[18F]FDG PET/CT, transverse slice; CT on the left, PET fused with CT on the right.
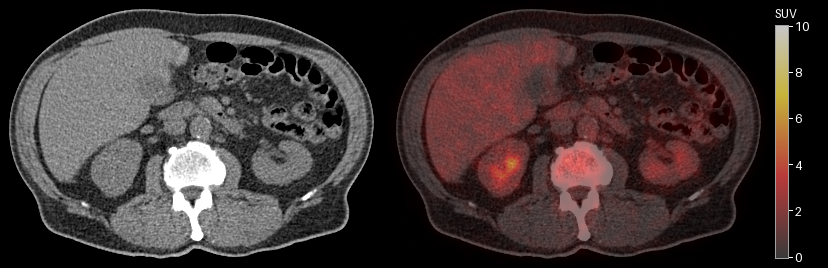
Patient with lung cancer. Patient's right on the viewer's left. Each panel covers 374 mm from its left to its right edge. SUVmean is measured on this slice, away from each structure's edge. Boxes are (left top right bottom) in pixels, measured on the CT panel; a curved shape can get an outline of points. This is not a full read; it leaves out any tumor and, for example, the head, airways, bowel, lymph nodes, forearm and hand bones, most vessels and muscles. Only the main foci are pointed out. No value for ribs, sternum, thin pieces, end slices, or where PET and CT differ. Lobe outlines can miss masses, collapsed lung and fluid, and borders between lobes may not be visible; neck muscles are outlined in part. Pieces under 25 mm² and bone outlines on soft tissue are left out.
The slice passes through the abdomen.
[{"structure": "gallbladder", "location": "(140 70 173 103)", "uptake": "SUVmean 0.8"}, {"structure": "left kidney", "location": "(251 141 312 183)", "uptake": "SUVmean 1.9"}, {"structure": "right kidney", "location": "(91 138 141 195)", "uptake": "SUVmean 2.6"}, {"structure": "liver", "location": "(39 29 189 180)", "uptake": "SUVmean 1.5"}, {"structure": "pancreas", "location": "(200 98 209 105)"}, {"structure": "aorta", "location": "(190 116 212 138)", "uptake": "SUVmean 1.5"}, {"structure": "inferior vena cava", "location": "(165 118 186 134)", "uptake": "SUVmean 0.8"}, {"structure": "left deep back muscles", "location": "(202 201 276 243)", "uptake": "SUVmean 0.5"}, {"structure": "right deep back muscles", "location": "(114 204 187 245)", "uptake": "SUVmean 0.5"}, {"structure": "left psoas", "location": "(222 152 238 189)", "uptake": "SUVmean 0.6"}, {"structure": "right psoas", "location": "(145 156 161 194)", "uptake": "SUVmean 0.5"}, {"structure": "vertebrae (parts of two levels)", "location": "(165 142 224 209) and outline 200,198 206,203 206,208 200,209 195,218 199,231 203,235 201,238 193,238 190,216 177,207 184,199 193,210 196,208 197,199", "uptake": "SUVmean 2.6"}]
On PET there is increased uptake at (108 171 118 177) and (119 158 130 172), in or next to the right kidney (brightest of these: peak SUV 5.6 in this picture).